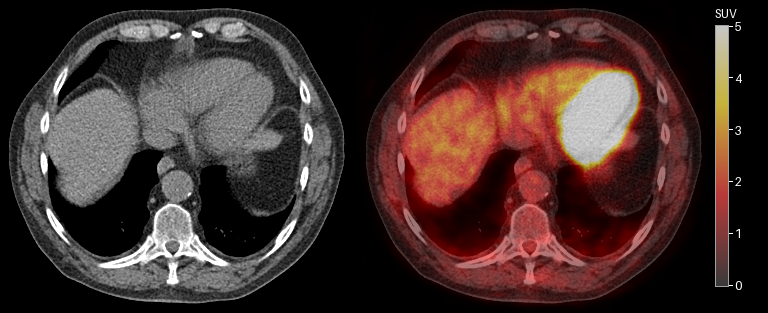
PET/CT with FDG, axial slice; left: CT; right: fused PET/CT.
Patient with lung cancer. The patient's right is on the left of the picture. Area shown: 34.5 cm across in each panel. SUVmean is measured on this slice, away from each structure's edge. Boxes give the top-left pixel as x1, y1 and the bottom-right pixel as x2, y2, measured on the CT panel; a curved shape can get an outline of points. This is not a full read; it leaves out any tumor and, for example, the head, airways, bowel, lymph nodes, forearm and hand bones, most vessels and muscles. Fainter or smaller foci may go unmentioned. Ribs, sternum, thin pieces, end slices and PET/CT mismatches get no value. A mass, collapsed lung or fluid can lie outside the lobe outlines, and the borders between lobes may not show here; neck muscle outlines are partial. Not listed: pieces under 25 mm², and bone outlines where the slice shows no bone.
Lower chest and upper abdomen.
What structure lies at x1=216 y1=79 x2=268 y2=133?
Left ventricle, over SUV 5, where the scale ends.
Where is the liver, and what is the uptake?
At x1=49 y1=89 x2=137 y2=200 and x1=263 y1=134 x2=276 y2=147; SUVmean about 2.2.
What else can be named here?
Right lower lobe: x1=49 y1=151 x2=160 y2=255; SUVmean about 0.5
Right atrium: x1=139 y1=85 x2=188 y2=138; SUVmean about 2.2
Vertebrae (parts of two levels): x1=142 y1=204 x2=200 y2=263 and x1=167 y1=262 x2=177 y2=283; SUVmean about 1.3
Right deep back muscles: x1=112 y1=262 x2=166 y2=284; SUVmean about 1.1
Left ribs: x1=300 y1=80 x2=309 y2=103 and x1=304 y1=123 x2=312 y2=144 and x1=301 y1=166 x2=308 y2=189 and x1=261 y1=219 x2=295 y2=260 and outline 194,236 212,254 229,264 224,266 205,260 192,244
Right ventricle: x1=169 y1=56 x2=254 y2=112; SUVmean about 2.5
Stomach: x1=235 y1=157 x2=252 y2=173
Left lower lobe: x1=199 y1=167 x2=292 y2=255; SUVmean about 0.7
Inferior vena cava: x1=142 y1=128 x2=175 y2=149
Left deep back muscles: x1=178 y1=262 x2=232 y2=289; SUVmean about 1.1
Myocardium: x1=199 y1=70 x2=277 y2=155; over SUV 5, where the scale ends
Right ribs: x1=53 y1=68 x2=67 y2=95 and x1=41 y1=112 x2=48 y2=132 and x1=40 y1=153 x2=46 y2=173 and x1=46 y1=208 x2=69 y2=244 and outline 149,237 152,239 152,244 139,261 118,267 98,265 134,254
Aorta: x1=161 y1=170 x2=192 y2=201; SUVmean about 1.5
Right middle lobe: outline 110,40 115,40 115,43 106,48 94,72 59,98 62,87 73,73 89,60 99,45